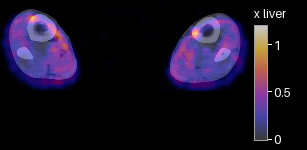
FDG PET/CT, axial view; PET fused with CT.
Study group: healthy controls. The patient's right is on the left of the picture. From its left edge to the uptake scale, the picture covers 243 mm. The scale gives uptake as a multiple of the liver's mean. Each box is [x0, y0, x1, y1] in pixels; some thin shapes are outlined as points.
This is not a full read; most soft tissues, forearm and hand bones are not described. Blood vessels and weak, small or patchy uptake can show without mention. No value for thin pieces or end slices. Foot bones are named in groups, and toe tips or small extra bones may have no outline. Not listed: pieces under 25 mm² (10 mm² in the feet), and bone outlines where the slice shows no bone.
Lower legs.
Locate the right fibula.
At [17, 47, 32, 59].
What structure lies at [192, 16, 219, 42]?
Left tibia, mean uptake 0.2 times the liver's.
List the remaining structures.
Left fibula: [215, 48, 229, 61]
Right tibia: [27, 14, 56, 41]; mean uptake 0.2 times the liver's